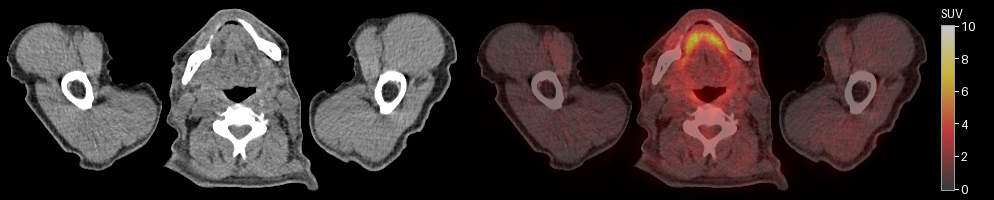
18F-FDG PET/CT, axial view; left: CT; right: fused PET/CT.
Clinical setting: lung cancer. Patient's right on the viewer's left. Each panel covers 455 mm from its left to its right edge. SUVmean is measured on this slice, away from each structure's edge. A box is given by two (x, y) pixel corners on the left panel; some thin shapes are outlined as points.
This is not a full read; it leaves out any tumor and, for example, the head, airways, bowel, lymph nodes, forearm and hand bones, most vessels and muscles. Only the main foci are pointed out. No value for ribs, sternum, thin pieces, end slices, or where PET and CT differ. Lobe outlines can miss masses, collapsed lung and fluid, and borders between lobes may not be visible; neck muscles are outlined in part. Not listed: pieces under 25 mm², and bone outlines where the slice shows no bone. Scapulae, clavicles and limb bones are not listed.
Level of the middle cervical spine.
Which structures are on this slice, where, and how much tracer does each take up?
The cervical vertebra is at (213, 107)-(266, 157), SUVmean about 1.8.
A focus of increased uptake lies at the level of the middle of the neck, over 4 cm in front of the spine, near the midline, at (207, 28)-(260, 70); peak SUV 7.6 in this picture. There is a focus of increased uptake at the level of the middle of the neck, right of the midline, in front of the spine (peak SUV 4.0 in this picture), at (217, 80)-(231, 104). A focus of increased uptake lies at the level of the middle of the neck, left of the midline, in front of the spine, at (252, 92)-(259, 99); peak SUV 3.6 in this picture.